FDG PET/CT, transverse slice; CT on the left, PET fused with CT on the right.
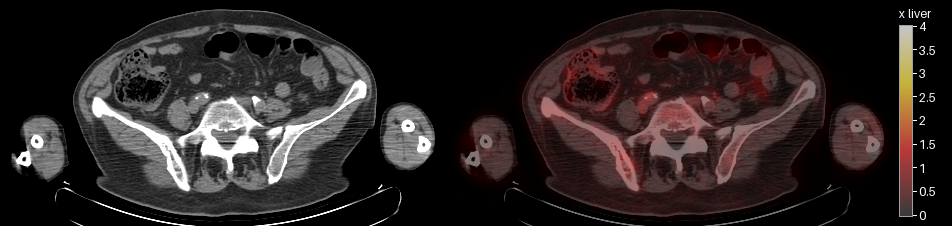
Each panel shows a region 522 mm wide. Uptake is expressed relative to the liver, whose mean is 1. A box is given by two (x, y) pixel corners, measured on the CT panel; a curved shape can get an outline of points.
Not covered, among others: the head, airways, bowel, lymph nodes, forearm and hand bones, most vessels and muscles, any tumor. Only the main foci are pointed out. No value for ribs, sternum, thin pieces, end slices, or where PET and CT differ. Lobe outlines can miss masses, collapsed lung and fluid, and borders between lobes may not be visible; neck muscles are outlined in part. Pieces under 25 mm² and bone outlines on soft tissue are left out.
The slice passes through the pelvis.
Structures:
- Left iliac artery: (252, 97)-(263, 110)
- Right iliac artery: (195, 92)-(208, 102)
- Left iliac vein: (238, 96)-(250, 105)
- Right iliac vein: (188, 101)-(199, 113)
- Left deep back muscles: (236, 156)-(264, 188); mean uptake 0.2 times the liver's
- Right deep back muscles: (188, 154)-(224, 191); mean uptake 0.2 times the liver's
- Left gluteus maximus: (288, 159)-(307, 174)
- Right gluteus maximus: (144, 164)-(167, 182); mean uptake 0.3 times the liver's
- Left gluteus medius: outline (356, 101) (356, 110) (334, 137) (301, 157) (292, 157) (292, 149) (304, 134) (334, 118); mean uptake 0.2 times the liver's
- Right gluteus medius: outline (107, 117) (151, 141) (163, 155) (164, 163) (160, 164) (120, 145) (103, 122); mean uptake 0.3 times the liver's
- Left psoas: (261, 99)-(288, 118); mean uptake 0.2 times the liver's
- Left iliacus: outline (344, 92) (342, 99) (326, 114) (296, 124) (289, 123) (290, 120) (314, 109) (333, 104)
- Right psoas: (167, 101)-(189, 127); mean uptake 0.3 times the liver's
- Right iliacus: (139, 121)-(162, 132)
- Left ilium: outline (358, 81) (365, 85) (364, 96) (330, 118) (303, 131) (289, 148) (280, 177) (270, 183) (267, 167) (284, 137) (286, 128) (307, 124) (329, 115) (342, 104) (353, 84); mean uptake 0.5 times the liver's
- Right ilium: outline (95, 98) (124, 118) (166, 137) (182, 164) (188, 189) (178, 185) (167, 168) (167, 158) (161, 148) (145, 133) (113, 116) (97, 116) (92, 109); mean uptake 0.7 times the liver's
- Sacrum: (267, 128)-(281, 138)
- Vertebra: outline (229, 99) (234, 100) (261, 125) (260, 128) (248, 130) (242, 126) (226, 131) (215, 128) (209, 131) (215, 143) (224, 151) (231, 150) (240, 139) (252, 146) (253, 150) (237, 152) (231, 157) (231, 169) (226, 159) (204, 153) (210, 143) (206, 137) (196, 143) (179, 140) (199, 126) (211, 104); mean uptake 0.7 times the liver's